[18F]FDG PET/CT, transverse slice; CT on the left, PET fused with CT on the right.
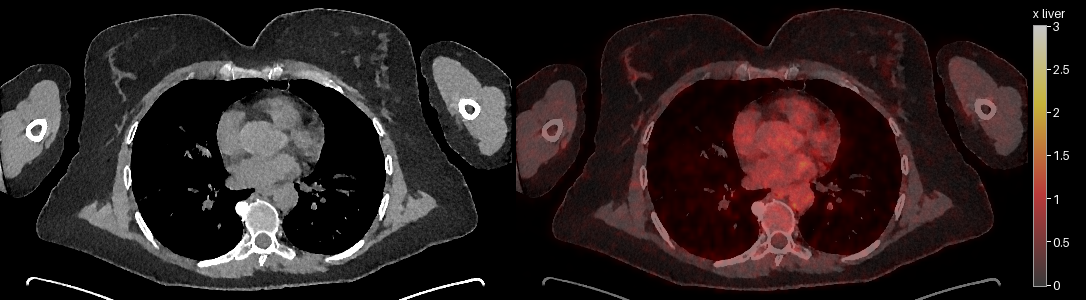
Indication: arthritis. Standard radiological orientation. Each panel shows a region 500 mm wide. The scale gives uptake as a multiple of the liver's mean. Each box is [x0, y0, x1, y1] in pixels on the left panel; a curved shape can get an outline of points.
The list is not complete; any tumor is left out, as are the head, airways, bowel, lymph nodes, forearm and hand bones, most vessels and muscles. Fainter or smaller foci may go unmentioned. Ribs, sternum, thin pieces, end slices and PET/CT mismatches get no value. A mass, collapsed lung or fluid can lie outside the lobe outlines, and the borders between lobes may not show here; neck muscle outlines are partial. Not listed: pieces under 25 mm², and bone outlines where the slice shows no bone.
Thoracic level.
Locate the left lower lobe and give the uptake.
At [284, 145, 384, 253]; mean uptake 0.2 times the liver's.
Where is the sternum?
At [231, 68, 270, 77].
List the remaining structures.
Right atrium: [214, 108, 242, 155]; mean uptake 0.8 times the liver's
Right lower lobe: [132, 167, 252, 260]; mean uptake 0.3 times the liver's
Left atrium: [235, 153, 296, 185]; mean uptake 0.9 times the liver's
Myocardium: [288, 123, 322, 158]; mean uptake 0.8 times the liver's
Right humerus: [24, 118, 46, 141]; mean uptake 0.3 times the liver's
Right middle lobe: [130, 79, 266, 174]; mean uptake 0.2 times the liver's
Left deep back muscles: [266, 256, 308, 270]; mean uptake 0.3 times the liver's
Vertebrae (parts of two levels): [235, 201, 294, 261] and [259, 256, 264, 266]; mean uptake 0.7 times the liver's
Left upper lobe: [292, 79, 380, 169] and [272, 81, 286, 86]; mean uptake 0.2 times the liver's
Right ventricle: [260, 96, 302, 128]; mean uptake 0.7 times the liver's
Left ribs: [326, 80, 342, 92] and [372, 119, 382, 135] and [385, 156, 391, 175] and [378, 194, 388, 219] and [326, 240, 362, 259]
Right upper lobe: [238, 78, 268, 84]
Left humerus: [459, 98, 481, 118]; mean uptake 0.3 times the liver's
Right deep back muscles: [223, 256, 257, 273]; mean uptake 0.3 times the liver's
Aorta: [242, 122, 278, 154] and [273, 185, 298, 209]; mean uptake 0.9 times the liver's
Right ribs: [127, 122, 137, 142] and [124, 166, 131, 188] and [135, 213, 157, 247] and outline 246,233 248,235 246,243 233,258 216,264 198,264 228,253 241,242